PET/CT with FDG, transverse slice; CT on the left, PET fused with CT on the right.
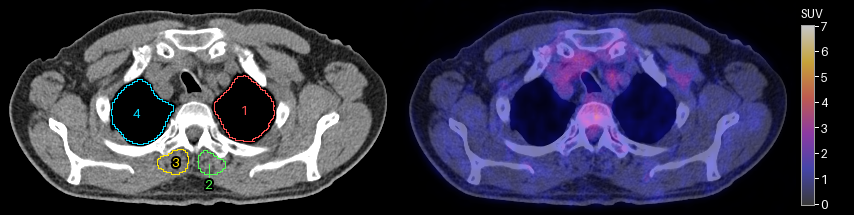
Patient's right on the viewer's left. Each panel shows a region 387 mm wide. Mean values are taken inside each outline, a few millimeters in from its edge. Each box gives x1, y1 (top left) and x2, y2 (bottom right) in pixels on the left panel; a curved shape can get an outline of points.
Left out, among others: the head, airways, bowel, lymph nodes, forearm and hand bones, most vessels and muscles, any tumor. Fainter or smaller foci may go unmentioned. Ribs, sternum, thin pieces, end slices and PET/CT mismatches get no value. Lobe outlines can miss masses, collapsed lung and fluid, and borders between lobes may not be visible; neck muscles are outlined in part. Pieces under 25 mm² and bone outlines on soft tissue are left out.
Level of the thoracic inlet.
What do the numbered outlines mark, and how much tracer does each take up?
1: left upper lobe, SUVmean about 0.8
2: left deep back muscles, SUVmean about 1.1
3: right deep back muscles, SUVmean about 1.1
4: right upper lobe, SUVmean about 0.5
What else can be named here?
Left clavicle: x1=208 y1=41 x2=226 y2=57
Right clavicle: x1=156 y1=41 x2=173 y2=57; SUVmean about 1.6
Left scapula: outline 332,112 338,119 321,136 316,158 319,176 316,179 307,178 306,166 298,160 275,168 258,168 307,149 313,141 319,119; SUVmean about 1.1
Right scapula: outline 50,119 64,125 68,146 80,158 128,168 86,166 81,170 78,183 69,182 70,161 61,136 49,125; SUVmean about 1.1
Sternum: x1=164 y1=28 x2=221 y2=50
Vertebrae (parts of two levels): x1=177 y1=102 x2=213 y2=124 and outline 180,125 185,125 183,134 187,138 188,144 191,145 191,149 180,144 167,154 161,154 161,147 178,134 and outline 204,130 207,130 212,141 217,142 227,150 225,155 220,157 205,144 198,144; SUVmean about 2.4
Right ribs: x1=124 y1=47 x2=147 y2=81 and x1=97 y1=98 x2=110 y2=121 and outline 173,120 176,124 175,133 153,151 139,155 124,154 106,143 143,147 163,135
Left ribs: outline 244,52 251,55 256,71 265,79 263,86 243,68 240,58 246,57 and x1=275 y1=104 x2=288 y2=128 and outline 213,123 217,131 226,139 254,149 262,149 254,154 235,154 229,151 213,136 211,132